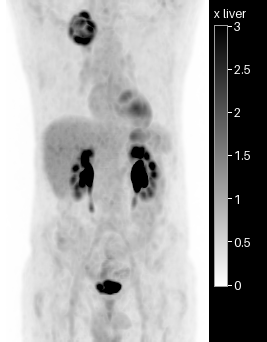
MIP of an FDG PET scan, seen from the front, shoulders to thighs, in inverted gray scale.
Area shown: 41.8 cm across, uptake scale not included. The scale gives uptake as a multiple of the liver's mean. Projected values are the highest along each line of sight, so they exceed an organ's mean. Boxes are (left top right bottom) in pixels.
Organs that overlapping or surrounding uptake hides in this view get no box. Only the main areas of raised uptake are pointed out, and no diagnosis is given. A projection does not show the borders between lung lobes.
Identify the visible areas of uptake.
Organs that stand out:
Heart: (85 74 152 132); peak uptake 2.3 times the liver's mean
Liver: (42 117 136 200); projected value about 1.1 x the liver's mean
Right kidney: (65 139 96 202); peak above 3 times the liver's mean, the top of the scale
Left kidney: (123 139 162 202); peak above 3 times the liver's mean, the top of the scale
Urinary bladder: (91 279 123 297); peak above 3 times the liver's mean, the top of the scale
Increased uptake in the chest, right of the midline covers (67 9 96 47) (peak above 3 times the liver's mean, the top of the scale).